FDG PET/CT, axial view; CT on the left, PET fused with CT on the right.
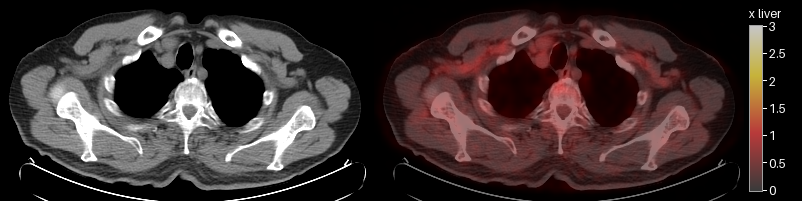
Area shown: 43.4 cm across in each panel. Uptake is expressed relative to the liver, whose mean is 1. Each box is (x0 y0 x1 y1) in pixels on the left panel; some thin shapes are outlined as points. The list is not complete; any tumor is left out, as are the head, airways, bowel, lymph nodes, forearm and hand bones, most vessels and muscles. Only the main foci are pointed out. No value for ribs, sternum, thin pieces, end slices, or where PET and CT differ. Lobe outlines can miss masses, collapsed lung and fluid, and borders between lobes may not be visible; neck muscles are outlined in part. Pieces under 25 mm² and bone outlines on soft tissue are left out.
Lower neck and top of the chest.
| Structure | Location | Uptake |
|---|---|---|
| upper lobe of the left lung | (204 50 263 126) | about 0.2 x liver |
| upper lobe of the right lung | (115 51 182 117) | about 0.2 x liver |
| left paraspinal muscles | (191 127 216 151) | about 0.4 x liver |
| right paraspinal muscles | (155 122 182 149) | about 0.4 x liver |
| left clavicle | (220 30 242 49) | - |
| right clavicle | (137 27 161 46) | - |
| right humerus | (54 89 73 103) | - |
| left scapula | outline 300,106 310,108 314,115 314,125 296,133 281,158 280,169 269,168 275,156 275,143 268,139 252,144 285,124 and (227 145 250 160) | about 0.4 x liver |
| right scapula | outline 69,94 75,94 81,106 97,116 100,125 116,133 101,128 93,132 91,150 95,159 82,159 84,146 75,123 57,112 57,104 and (120 136 133 144) | about 0.5 x liver |
| vertebrae (parts of two levels) | (174 79 206 105) and outline 177,104 181,105 181,112 187,120 201,107 215,126 194,127 186,139 187,153 184,152 185,136 180,124 161,119 174,110 | about 0.7 x liver |
| right ribs | (123 53 139 64) and (105 77 114 91) and (106 100 118 115) and (164 102 173 110) and (131 126 141 129) | - |
| left ribs | (242 56 259 72) and (263 92 272 105) and (205 102 214 116) and (241 118 260 132) | - |